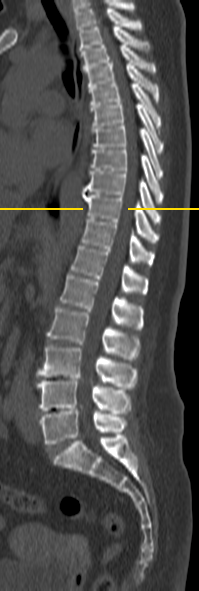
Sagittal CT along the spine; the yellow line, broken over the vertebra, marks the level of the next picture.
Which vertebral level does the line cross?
The line crosses the T10 vertebral body.
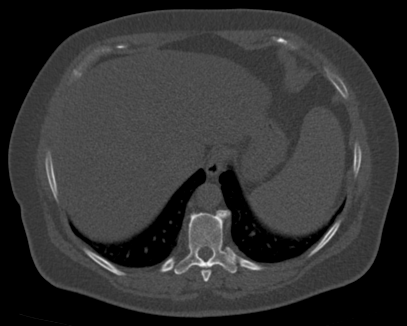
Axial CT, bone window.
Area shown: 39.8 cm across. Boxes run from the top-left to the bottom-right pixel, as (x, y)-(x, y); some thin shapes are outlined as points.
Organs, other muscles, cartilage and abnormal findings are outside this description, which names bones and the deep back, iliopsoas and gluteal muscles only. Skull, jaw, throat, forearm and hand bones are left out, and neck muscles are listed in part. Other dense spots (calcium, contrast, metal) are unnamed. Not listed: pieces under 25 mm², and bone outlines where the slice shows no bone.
On this slice:
- Part of T9: (202, 269)-(210, 280)
- T10 vertebra: (174, 213)-(236, 274)
- Left 7th rib: (326, 72)-(347, 98)
- Left 8th rib: (354, 144)-(359, 177)
- Left 9th rib: (308, 221)-(339, 257)
- Left 10th rib: (224, 248)-(261, 269)
- Right 7th rib: (71, 70)-(81, 75)
- Right 8th rib: (46, 152)-(58, 203)
- Right 9th rib: (85, 249)-(125, 275)
- Right 10th rib: (159, 258)-(176, 271)
- Left deep back muscles: (211, 269)-(265, 291)
- Right deep back muscles: (140, 269)-(201, 292)